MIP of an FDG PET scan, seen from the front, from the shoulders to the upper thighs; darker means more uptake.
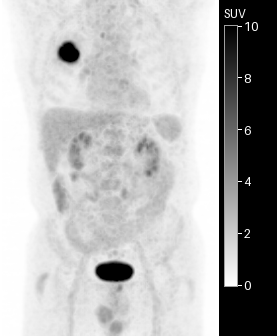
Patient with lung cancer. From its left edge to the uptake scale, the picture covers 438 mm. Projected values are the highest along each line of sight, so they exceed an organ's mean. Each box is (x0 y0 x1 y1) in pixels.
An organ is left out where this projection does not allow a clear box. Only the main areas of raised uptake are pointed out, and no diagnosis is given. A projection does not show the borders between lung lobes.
Liver, (40 108 124 189), projected value about SUV 2.6. Spleen (141 113 182 149): projected value about SUV 2.1. Right kidney (64 127 95 179): peak SUV 5.4 in this picture. Left kidney (131 134 163 189): peak SUV 6.1 in this picture. Urinary bladder (93 259 135 288): peak above SUV 10, the top of the scale.
A focus of increased uptake lies in the chest, right of the midline, at (56 40 80 65); peak above SUV 10, the top of the scale.
Further areas of uptake project over the abdomen or pelvis at (56 182 64 210); peak SUV 4.5 in this picture.